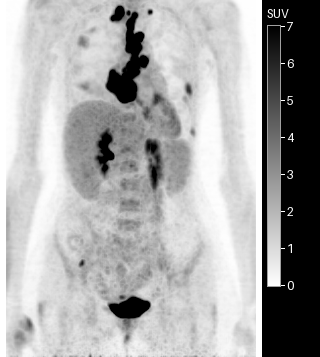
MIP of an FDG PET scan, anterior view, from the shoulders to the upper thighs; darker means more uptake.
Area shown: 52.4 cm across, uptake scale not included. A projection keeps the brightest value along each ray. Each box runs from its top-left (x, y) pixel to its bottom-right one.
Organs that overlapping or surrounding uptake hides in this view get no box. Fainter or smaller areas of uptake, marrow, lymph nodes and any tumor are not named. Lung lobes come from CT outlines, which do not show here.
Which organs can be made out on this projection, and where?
The heart is at (117, 77) to (182, 138), peak above the display maximum of SUV 7. The liver is at (63, 100) to (165, 203), around SUV 2.9 as projected. Right kidney (90, 124) to (115, 182): peak above the display maximum of SUV 7. Left kidney, (140, 137) to (164, 198), peak above the display maximum of SUV 7. Spleen (159, 138) to (192, 201): around SUV 2.6 as projected. The bladder is at (107, 295) to (153, 320), peak above the display maximum of SUV 7.
An area of increased uptake lies in the chest, covering (105, 4) to (150, 102); peak above the display maximum of SUV 7. There is a focus of increased uptake over a left rib (SUV up to 5.8 here), at (185, 83) to (192, 95).
Further increased uptake at (78, 259) to (84, 267) and (123, 319) to (130, 324) (highest among them: SUV up to 6.3 here) lies outside the named organs, though on this projection it may overlap them.